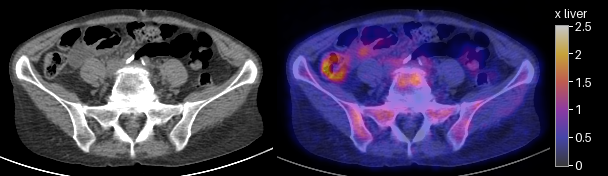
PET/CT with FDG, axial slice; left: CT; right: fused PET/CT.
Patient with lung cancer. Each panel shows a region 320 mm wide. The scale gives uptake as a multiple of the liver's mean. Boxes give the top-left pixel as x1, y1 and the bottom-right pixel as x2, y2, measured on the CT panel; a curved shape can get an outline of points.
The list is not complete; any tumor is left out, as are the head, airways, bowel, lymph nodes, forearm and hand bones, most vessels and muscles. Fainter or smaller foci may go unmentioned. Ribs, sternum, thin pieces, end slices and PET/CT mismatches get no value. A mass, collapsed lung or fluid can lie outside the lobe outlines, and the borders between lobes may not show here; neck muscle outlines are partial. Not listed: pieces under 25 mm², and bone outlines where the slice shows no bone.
The slice passes through the pelvis.
The left common iliac artery is at x1=141 y1=56 x2=149 y2=65. The right common iliac artery is at x1=123 y1=52 x2=133 y2=62. The right iliac vein is at x1=106 y1=59 x2=120 y2=75. Left deep back muscles, x1=139 y1=135 x2=169 y2=156, mean uptake 0.5 times the liver's. The right deep back muscles are at x1=95 y1=135 x2=126 y2=156, mean uptake 0.5 times the liver's. The left gluteus medius is at x1=194 y1=85 x2=249 y2=131, mean uptake 0.5 times the liver's. Right gluteus medius, outline 25,83 50,97 63,109 72,125 70,131 65,131 35,103 25,90, mean uptake 0.5 times the liver's. Left psoas x1=160 y1=60 x2=185 y2=87: mean uptake 0.5 times the liver's. Left iliacus at outline 231,79 219,90 208,96 195,100 187,99 187,96 191,93 211,86 221,85. Right psoas x1=80 y1=58 x2=105 y2=85: mean uptake 0.5 times the liver's. Right iliacus at outline 40,79 64,88 73,93 77,99 70,100 59,95 46,87. Left ilium outline 249,60 256,69 254,80 203,106 190,125 185,145 177,150 170,134 183,116 184,105 222,92 236,79: mean uptake 0.8 times the liver's. The right ilium is at outline 22,56 27,58 32,73 47,89 82,107 86,125 94,136 87,151 73,137 74,126 66,108 47,92 17,76 16,64, mean uptake 0.9 times the liver's. Sacrum, outline 150,97 164,105 182,105 182,109 166,121 154,124 151,134 133,144 132,155 131,144 118,138 112,125 106,128 83,111 85,106 104,106 111,99, mean uptake 1.0 times the liver's. Vertebra x1=111 y1=73 x2=152 y2=98: mean uptake 1.0 times the liver's.